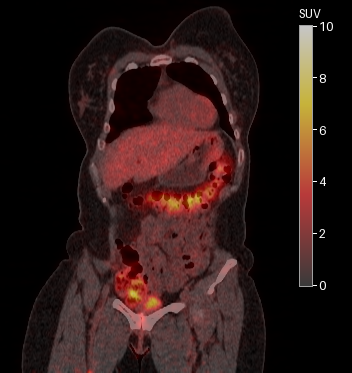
[18F]FDG PET/CT, coronal view; PET fused with CT.
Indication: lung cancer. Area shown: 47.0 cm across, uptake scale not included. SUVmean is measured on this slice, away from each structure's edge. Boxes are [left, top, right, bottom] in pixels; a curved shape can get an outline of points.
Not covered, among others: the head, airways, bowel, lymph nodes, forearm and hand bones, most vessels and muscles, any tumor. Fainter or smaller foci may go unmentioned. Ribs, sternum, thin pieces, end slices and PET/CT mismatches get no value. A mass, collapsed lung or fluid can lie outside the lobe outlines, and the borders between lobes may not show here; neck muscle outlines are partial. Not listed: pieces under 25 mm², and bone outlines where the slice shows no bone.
The plane lies in the front part of the trunk.
| Structure | Location | Uptake |
|---|---|---|
| bladder | [134, 298, 161, 312] | SUV up to 6.8 here |
| gallbladder | [112, 187, 115, 190] | - |
| liver | [99, 124, 205, 188] | mean SUV 2.4 |
| lower lobe of the left lung | [228, 131, 233, 134] | - |
| middle lobe of the right lung | [109, 92, 151, 140] | mean SUV 0.5, well below the liver |
| upper lobe of the left lung | outline 182,62 200,67 211,79 227,112 228,125 231,130 226,130 220,125 220,114 208,96 194,91 168,74 168,66 181,64 | mean SUV 0.4, well below the liver |
| upper lobe of the right lung | [115, 67, 159, 96] | mean SUV 0.5, well below the liver |
| stomach with its contents | [157, 133, 223, 186] | mean SUV 1.5, below the liver |
| heart muscle | [187, 96, 216, 126] | - |
| left ventricle | [193, 99, 212, 123] | mean SUV 2.0, below the liver |
| right ventricle | [154, 84, 197, 126] | mean SUV 1.4, below the liver |
| left external iliac or femoral artery | [184, 287, 188, 293] | - |
| right external iliac or femoral artery | [102, 283, 108, 295] | - |
| left external iliac or femoral vein | [180, 291, 186, 301] | - |
| right external iliac or femoral vein | [103, 291, 108, 297] | - |
| left gluteus medius | [223, 283, 238, 306] | mean SUV 0.6 |
| left gluteus minimus | outline 229,270 233,276 231,277 230,284 224,289 222,294 224,308 217,297 217,291 223,282 223,277 | - |
| left iliopsoas muscle | outline 218,266 221,266 221,271 209,285 204,301 195,310 189,301 188,292 199,279 208,276 and [194, 317, 212, 344] | mean SUV 0.7 |
| right iliopsoas muscle | [81, 266, 100, 310] | mean SUV 0.6 |
| left pubis | outline 175,302 180,302 184,305 177,312 172,310 165,312 153,322 149,331 142,329 142,317 | mean SUV 1.3 |
| left iliac bone | outline 228,259 235,259 235,263 228,268 221,280 212,287 211,293 208,293 211,285 217,280 217,277 | mean SUV 1.4 |
| right pubis | outline 115,298 120,300 135,315 139,315 139,329 131,329 123,313 112,305 | mean SUV 1.5 |
| left femur | [198, 311, 202, 316] | - |
| sternum | [151, 54, 170, 65] | - |
| right ribs | [126, 64, 133, 70] and [112, 79, 116, 89] and [109, 101, 113, 111] and [104, 122, 108, 130] and [97, 139, 104, 147] | - |
| left ribs | [185, 58, 197, 63] and [210, 75, 216, 83] and [221, 94, 225, 104] and [229, 112, 231, 121] and [234, 129, 238, 138] and [238, 150, 242, 162] | - |
Increased uptake in or close to the bladder lies at [145, 296, 159, 308]; SUV up to 6.8 here.
Further areas of uptake in the abdomen or pelvis: [158, 186, 213, 211], [126, 277, 142, 303], [148, 195, 156, 201], [217, 167, 222, 171], [119, 276, 122, 278] and [215, 180, 216, 183]; highest among them: SUV up to 7.9 here.